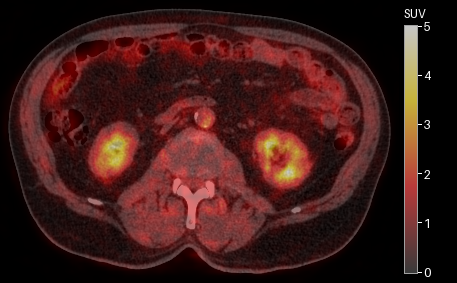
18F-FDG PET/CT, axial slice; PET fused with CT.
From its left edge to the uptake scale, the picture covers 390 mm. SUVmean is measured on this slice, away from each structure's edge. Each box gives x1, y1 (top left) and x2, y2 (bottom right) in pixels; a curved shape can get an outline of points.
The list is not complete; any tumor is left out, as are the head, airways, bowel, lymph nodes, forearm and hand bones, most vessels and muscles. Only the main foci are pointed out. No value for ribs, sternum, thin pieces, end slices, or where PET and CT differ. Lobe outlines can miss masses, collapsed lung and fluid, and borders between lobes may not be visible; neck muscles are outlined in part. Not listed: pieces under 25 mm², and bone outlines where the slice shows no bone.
Abdomen.
Left kidney x1=253 y1=127 x2=309 y2=188: SUVmean 2.6. The right kidney is at x1=88 y1=121 x2=138 y2=175, SUVmean 2.4. Aorta x1=194 y1=107 x2=215 y2=126: SUVmean 1.8. Inferior vena cava: x1=165 y1=123 x2=170 y2=128. Left deep back muscles x1=199 y1=196 x2=258 y2=248: SUVmean 1.0. Right deep back muscles x1=124 y1=195 x2=183 y2=243: SUVmean 1.1. Left psoas, x1=224 y1=152 x2=243 y2=183, SUVmean 1.1. Right psoas, x1=145 y1=152 x2=164 y2=182, SUVmean 1.1. Vertebrae (parts of two levels) at x1=173 y1=178 x2=180 y2=191 and x1=207 y1=181 x2=213 y2=195 and outline 181,186 186,187 193,196 197,190 206,189 207,192 207,197 201,198 196,203 193,228 187,226 187,199 177,194 177,189. Right rib: x1=88 y1=198 x2=101 y2=203.
On PET there is increased uptake at x1=266 y1=142 x2=273 y2=148 and x1=284 y1=168 x2=292 y2=176, in or next to the left kidney (highest among them: peak above SUV 5, the top of the scale). On PET there is increased uptake at x1=109 y1=141 x2=121 y2=149, in or next to the right kidney (peak SUV 4.5 in this picture).